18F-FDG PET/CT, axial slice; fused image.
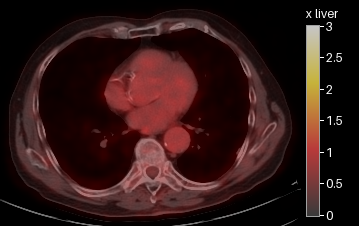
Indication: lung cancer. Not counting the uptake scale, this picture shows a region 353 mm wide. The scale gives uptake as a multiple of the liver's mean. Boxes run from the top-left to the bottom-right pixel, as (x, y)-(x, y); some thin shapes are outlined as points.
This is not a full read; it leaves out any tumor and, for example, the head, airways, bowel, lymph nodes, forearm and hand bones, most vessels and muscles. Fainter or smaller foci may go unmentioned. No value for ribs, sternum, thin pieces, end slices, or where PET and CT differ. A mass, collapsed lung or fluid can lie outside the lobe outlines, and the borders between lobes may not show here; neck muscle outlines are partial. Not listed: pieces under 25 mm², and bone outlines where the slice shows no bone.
Chest.
Left lower lobe, (179, 91)-(248, 181), mean uptake 0.2 times the liver's. Right lower lobe, (42, 105)-(138, 188), mean uptake 0.2 times the liver's. Right middle lobe (39, 38)-(139, 115): mean uptake 0.1 times the liver's. Left upper lobe (153, 29)-(247, 112): mean uptake 0.2 times the liver's. The myocardium is at (157, 61)-(198, 107), mean uptake 0.7 times the liver's. Left atrium (128, 96)-(178, 130): mean uptake 0.8 times the liver's. Right atrium, (102, 71)-(129, 109), mean uptake 0.7 times the liver's. Left ventricle: (156, 78)-(184, 102). The right ventricle is at (131, 49)-(172, 77), mean uptake 0.7 times the liver's. Aorta (163, 127)-(190, 153) and (127, 79)-(153, 104): mean uptake 0.8 times the liver's. Left deep back muscles (158, 188)-(190, 202): mean uptake 0.3 times the liver's. The right deep back muscles are at (119, 187)-(148, 205), mean uptake 0.4 times the liver's. The left scapula is at (249, 123)-(275, 153). Right scapula at (34, 151)-(44, 166). The sternum is at (128, 25)-(159, 37). Vertebrae (parts of three levels) at outline (142, 140) (153, 140) (161, 147) (164, 172) (179, 190) (163, 181) (145, 180) (130, 191) (125, 191) (140, 172) (136, 148) and (146, 183)-(160, 194) and (151, 197)-(155, 202). The right ribs are at (39, 53)-(54, 74) and (33, 95)-(38, 113) and (38, 122)-(45, 140) and (47, 150)-(59, 173) and outline (134, 165) (137, 173) (125, 189) (101, 196) (84, 195) (76, 189) (79, 187) (101, 191) (111, 188) (121, 182). The left ribs are at (211, 33)-(218, 37) and (240, 60)-(250, 77) and (249, 89)-(255, 103) and (248, 113)-(254, 126) and (236, 140)-(247, 165) and outline (169, 162) (173, 169) (185, 179) (194, 183) (213, 183) (216, 186) (205, 189) (191, 189) (182, 186) (167, 171) (166, 167).